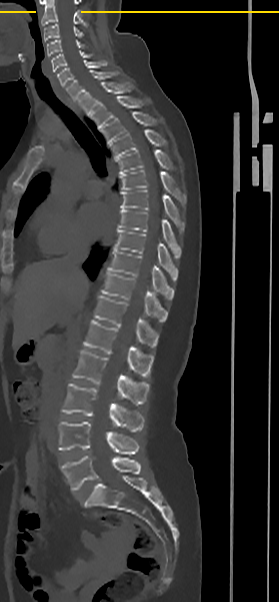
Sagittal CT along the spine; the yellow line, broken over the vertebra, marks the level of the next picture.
The line runs through the body of C2.
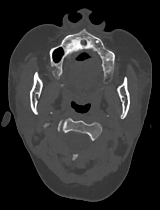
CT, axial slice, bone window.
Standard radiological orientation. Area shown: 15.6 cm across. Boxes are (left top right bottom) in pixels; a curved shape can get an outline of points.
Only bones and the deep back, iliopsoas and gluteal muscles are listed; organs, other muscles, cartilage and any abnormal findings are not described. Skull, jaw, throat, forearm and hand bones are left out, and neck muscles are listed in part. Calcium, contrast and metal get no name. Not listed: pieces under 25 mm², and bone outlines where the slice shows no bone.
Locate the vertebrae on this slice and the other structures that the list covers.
C2 vertebra: (59 117 101 143) and (71 152 78 160).